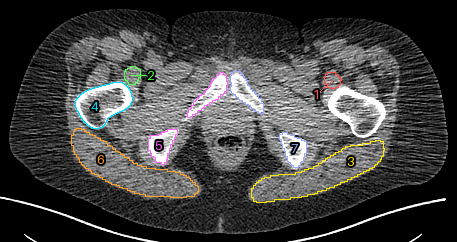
Axial CT, soft-tissue window.
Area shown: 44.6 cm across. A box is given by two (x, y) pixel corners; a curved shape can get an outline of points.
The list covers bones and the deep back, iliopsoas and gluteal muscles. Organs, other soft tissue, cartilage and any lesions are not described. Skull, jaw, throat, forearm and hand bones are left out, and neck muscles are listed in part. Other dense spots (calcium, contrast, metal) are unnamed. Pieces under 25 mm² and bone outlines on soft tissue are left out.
The slice passes through the pelvis.
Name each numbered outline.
1: left iliopsoas
2: right iliopsoas
3: left gluteus maximus
4: right femur
5: right hip bone
6: right gluteus maximus
7: left hip bone
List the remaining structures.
Left femur: (327, 87)-(385, 137)